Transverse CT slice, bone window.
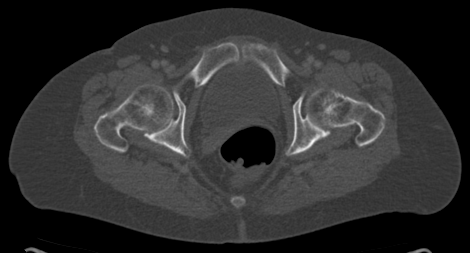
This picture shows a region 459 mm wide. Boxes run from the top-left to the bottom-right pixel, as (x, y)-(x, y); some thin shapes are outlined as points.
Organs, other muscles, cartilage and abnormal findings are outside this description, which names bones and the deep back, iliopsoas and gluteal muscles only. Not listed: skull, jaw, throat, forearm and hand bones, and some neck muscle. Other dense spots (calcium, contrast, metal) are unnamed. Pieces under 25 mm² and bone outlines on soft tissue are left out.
The slice passes through the pelvis.
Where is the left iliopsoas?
At (319, 62)-(355, 92).
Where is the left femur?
At (306, 88)-(384, 146).
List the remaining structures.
Right iliopsoas: (125, 64)-(155, 83)
Left acetabulum and ischium: (285, 96)-(329, 155)
Right femur: (94, 84)-(173, 151)
Right gluteus maximus: (88, 149)-(212, 217)
Coccyx or lowest sacrum: (231, 196)-(244, 208)
Left gluteus maximus: (262, 141)-(395, 214)
Right pubic bone: (187, 42)-(238, 86)
Right hip bone around the acetabulum: outline (176, 85) (186, 107) (183, 137) (189, 149) (187, 157) (145, 137) (145, 133) (166, 124) (171, 116) (176, 117) (179, 109) (173, 94)
Left pubic bone: (242, 44)-(289, 86)